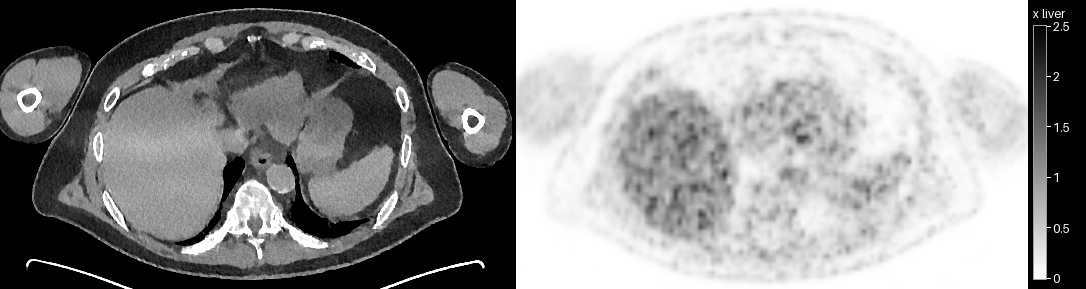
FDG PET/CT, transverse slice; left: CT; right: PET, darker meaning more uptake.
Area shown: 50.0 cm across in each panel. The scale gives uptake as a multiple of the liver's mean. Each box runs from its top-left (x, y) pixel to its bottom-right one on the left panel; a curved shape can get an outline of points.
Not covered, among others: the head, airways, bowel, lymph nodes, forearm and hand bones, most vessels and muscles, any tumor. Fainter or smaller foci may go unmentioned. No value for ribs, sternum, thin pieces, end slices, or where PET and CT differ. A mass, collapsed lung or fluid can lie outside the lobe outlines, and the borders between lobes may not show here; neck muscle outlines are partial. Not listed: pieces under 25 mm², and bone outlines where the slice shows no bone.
Level of the lung bases and upper abdomen.
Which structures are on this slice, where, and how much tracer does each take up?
Structures:
- Liver: (103, 86) to (225, 240); mean uptake on this slice 1.0 times the whole liver's mean
- Left lower lobe: outline (296, 181) (301, 200) (313, 215) (328, 223) (364, 222) (337, 237) (318, 237) (299, 228) (292, 215) and (287, 157) to (294, 169); mean uptake 0.2 times the liver's
- Right lower lobe: (222, 158) to (243, 199) and (184, 210) to (220, 243)
- Left upper lobe: (335, 52) to (355, 63)
- Spleen: (308, 144) to (393, 215); mean uptake 0.7 times the liver's
- Stomach: (296, 95) to (354, 176); mean uptake 0.6 times the liver's
- Myocardium: (269, 87) to (307, 143)
- Right ventricle: (231, 71) to (300, 124); mean uptake 0.8 times the liver's
- Aorta: (265, 164) to (294, 192); mean uptake 0.8 times the liver's
- Inferior vena cava: (219, 127) to (246, 152); mean uptake 0.7 times the liver's
- Left deep back muscles: (263, 239) to (311, 263); mean uptake 0.5 times the liver's
- Right deep back muscles: (206, 241) to (254, 264); mean uptake 0.6 times the liver's
- Left humerus: (462, 107) to (484, 134); mean uptake 0.2 times the liver's
- Right humerus: (17, 87) to (40, 111); mean uptake 0.3 times the liver's
- Vertebrae (parts of two levels): (229, 181) to (286, 238) and (253, 239) to (261, 260); mean uptake 0.5 times the liver's
- Right ribs: (141, 65) to (151, 77) and (104, 88) to (119, 110) and (94, 133) to (102, 163) and (103, 191) to (128, 231) and outline (229, 213) (233, 217) (233, 224) (217, 243) (196, 253) (181, 251) (218, 232)
- Left ribs: (357, 53) to (376, 72) and (397, 88) to (408, 112) and (401, 136) to (410, 167) and (372, 195) to (396, 229) and outline (278, 212) (289, 228) (294, 227) (298, 232) (325, 242) (328, 246) (304, 246) (292, 238) (289, 229) (282, 228) (275, 221)